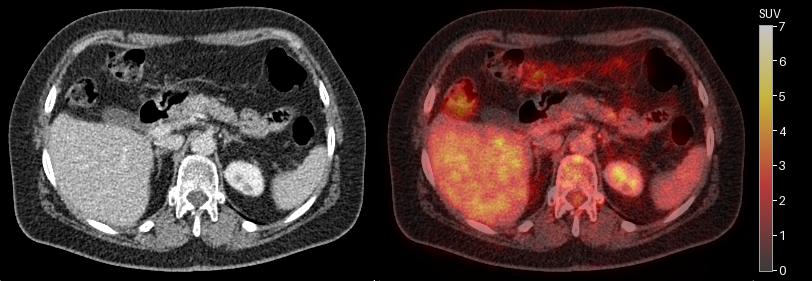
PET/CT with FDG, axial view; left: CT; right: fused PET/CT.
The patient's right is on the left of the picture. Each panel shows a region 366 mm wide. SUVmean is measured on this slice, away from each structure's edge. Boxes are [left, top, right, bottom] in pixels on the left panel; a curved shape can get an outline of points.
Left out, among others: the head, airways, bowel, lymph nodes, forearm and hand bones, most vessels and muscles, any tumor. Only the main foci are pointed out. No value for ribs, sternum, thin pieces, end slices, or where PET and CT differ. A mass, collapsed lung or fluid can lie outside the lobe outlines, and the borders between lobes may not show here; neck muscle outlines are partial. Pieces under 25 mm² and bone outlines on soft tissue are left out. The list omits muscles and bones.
Abdomen.
Structures:
Left adrenal gland: [223, 130, 242, 146]
Right adrenal gland: [155, 149, 166, 174]
Gallbladder: [110, 110, 135, 126]; SUVmean 0.8, well below the liver
Left kidney: [224, 161, 263, 196]; SUVmean 3.3, similar to the liver
Liver: [49, 113, 152, 225]; SUVmean 3.1
Pancreas: [170, 93, 235, 123]; SUVmean 1.6, below the liver
Spleen: [272, 146, 326, 209]; SUVmean 2.1, below the liver
Stomach: [156, 89, 189, 109]; SUVmean 0.5, well below the liver
Aorta: [190, 133, 215, 154]; SUVmean 2.4, below the liver
Inferior vena cava: [155, 135, 183, 149]; SUVmean 2.1, below the liver
Portal and splenic vein: [149, 123, 174, 136] and [192, 113, 205, 117]
On PET there is increased uptake at [238, 172, 243, 178], in or next to the left kidney (peak SUV 5.1 in this picture).